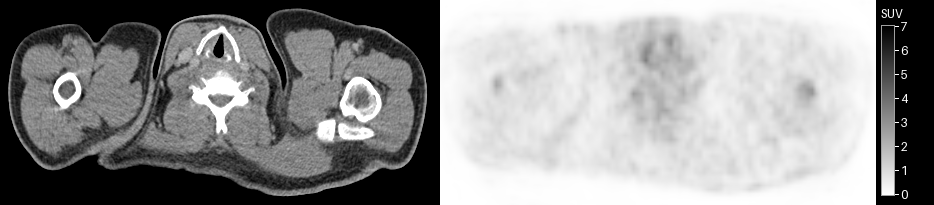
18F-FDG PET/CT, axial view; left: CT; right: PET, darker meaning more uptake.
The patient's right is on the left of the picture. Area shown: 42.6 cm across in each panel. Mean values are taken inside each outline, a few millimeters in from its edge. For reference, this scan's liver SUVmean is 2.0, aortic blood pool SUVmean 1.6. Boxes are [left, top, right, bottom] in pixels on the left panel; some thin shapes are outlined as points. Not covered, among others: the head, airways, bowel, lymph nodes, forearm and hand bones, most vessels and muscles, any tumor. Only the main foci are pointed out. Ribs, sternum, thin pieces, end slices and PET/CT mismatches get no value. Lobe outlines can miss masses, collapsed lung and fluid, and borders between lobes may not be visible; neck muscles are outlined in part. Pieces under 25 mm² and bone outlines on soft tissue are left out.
The slice passes through the middle of the neck.
[{"structure": "left deep back muscles (part)", "location": "[229, 110, 248, 140]", "uptake": "SUVmean 1.3"}, {"structure": "right deep back muscles (part)", "location": "[184, 112, 209, 139]", "uptake": "SUVmean 1.2"}, {"structure": "left clavicle", "location": "[318, 120, 335, 139]"}, {"structure": "left humerus", "location": "[341, 77, 380, 123]", "uptake": "SUVmean 1.5"}, {"structure": "right humerus", "location": "[53, 72, 80, 107]", "uptake": "SUVmean 1.0"}, {"structure": "left scapula", "location": "[338, 119, 372, 138]", "uptake": "SUVmean 1.2"}, {"structure": "cervical vertebra", "location": "outline 201,78 235,81 240,83 237,86 239,92 250,87 254,89 246,95 245,103 229,107 223,117 226,131 222,128 216,131 215,113 206,103 196,102 192,97 190,86 201,90 206,88", "uptake": "SUVmean 1.9"}]
A focus of increased uptake lies in the middle of the neck, right of the midline, in front of the spine, at [202, 44, 210, 63]; peak SUV 3.5 in this picture. There is a focus of increased uptake in the middle of the neck, near the midline, in front of the spine (peak SUV 3.0 in this picture), at [227, 37, 231, 45].